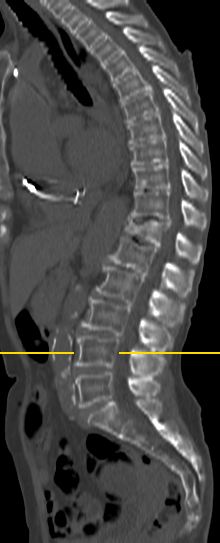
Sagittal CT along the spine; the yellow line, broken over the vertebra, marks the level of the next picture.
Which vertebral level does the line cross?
The line runs through the body of L4.
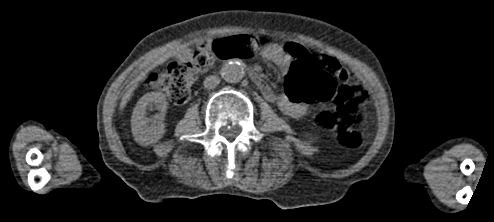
CT, axial slice, soft-tissue window.
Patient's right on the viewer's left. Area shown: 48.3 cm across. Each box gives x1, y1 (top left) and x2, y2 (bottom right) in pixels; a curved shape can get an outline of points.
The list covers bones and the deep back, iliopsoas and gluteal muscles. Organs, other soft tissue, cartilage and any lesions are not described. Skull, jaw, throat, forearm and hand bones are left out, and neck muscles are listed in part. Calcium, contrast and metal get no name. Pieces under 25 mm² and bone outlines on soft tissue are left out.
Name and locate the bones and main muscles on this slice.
[{"structure": "part of L3", "location": "x1=212 y1=143 x2=222 y2=154 and x1=238 y1=144 x2=245 y2=149 and x1=227 y1=170 x2=231 y2=176"}, {"structure": "L4 vertebra", "location": "outline 224,90 234,90 248,98 253,106 254,129 262,133 257,140 250,137 248,143 238,140 234,144 233,168 229,168 229,152 222,140 217,140 213,149 207,152 203,143 181,139 183,135 197,135 206,129 207,104 215,93"}, {"structure": "left deep back muscles", "location": "x1=238 y1=143 x2=293 y2=191"}, {"structure": "right deep back muscles", "location": "x1=170 y1=147 x2=225 y2=188"}, {"structure": "left psoas", "location": "x1=260 y1=100 x2=288 y2=129"}, {"structure": "right psoas", "location": "x1=177 y1=106 x2=200 y2=134"}]